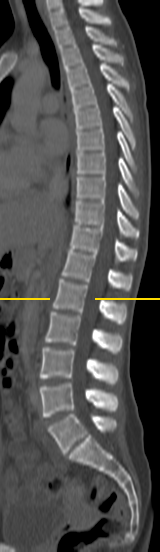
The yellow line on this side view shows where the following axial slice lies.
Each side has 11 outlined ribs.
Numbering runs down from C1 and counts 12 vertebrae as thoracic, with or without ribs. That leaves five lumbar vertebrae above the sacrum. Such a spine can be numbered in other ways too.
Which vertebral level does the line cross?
Level: L1.
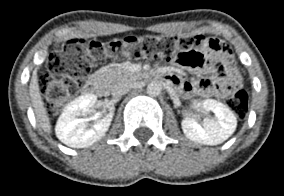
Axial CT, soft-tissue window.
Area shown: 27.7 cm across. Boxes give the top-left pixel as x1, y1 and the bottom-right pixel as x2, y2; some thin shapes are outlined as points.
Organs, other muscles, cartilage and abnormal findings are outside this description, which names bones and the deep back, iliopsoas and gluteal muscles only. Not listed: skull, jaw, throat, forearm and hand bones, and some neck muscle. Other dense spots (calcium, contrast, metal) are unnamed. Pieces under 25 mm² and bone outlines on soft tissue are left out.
L1 vertebra: x1=107 y1=96 x2=177 y2=151. The left 8th rib is at x1=241 y1=53 x2=249 y2=64. The left 9th rib is at x1=253 y1=78 x2=259 y2=89. The left 10th rib is at x1=249 y1=110 x2=254 y2=124. Left 11th rib: x1=223 y1=138 x2=234 y2=148. The right 8th rib is at x1=35 y1=55 x2=40 y2=63. The right 9th rib is at x1=23 y1=67 x2=28 y2=81. Right 10th rib: x1=27 y1=107 x2=34 y2=124. Right 11th rib: x1=58 y1=145 x2=74 y2=154. The left deep back muscles are at x1=149 y1=144 x2=214 y2=174. Right deep back muscles: x1=76 y1=149 x2=140 y2=177. Left psoas at x1=164 y1=105 x2=179 y2=134. Right psoas: x1=112 y1=113 x2=120 y2=134.